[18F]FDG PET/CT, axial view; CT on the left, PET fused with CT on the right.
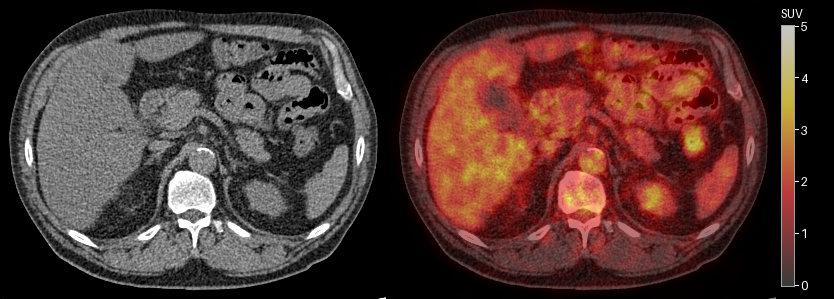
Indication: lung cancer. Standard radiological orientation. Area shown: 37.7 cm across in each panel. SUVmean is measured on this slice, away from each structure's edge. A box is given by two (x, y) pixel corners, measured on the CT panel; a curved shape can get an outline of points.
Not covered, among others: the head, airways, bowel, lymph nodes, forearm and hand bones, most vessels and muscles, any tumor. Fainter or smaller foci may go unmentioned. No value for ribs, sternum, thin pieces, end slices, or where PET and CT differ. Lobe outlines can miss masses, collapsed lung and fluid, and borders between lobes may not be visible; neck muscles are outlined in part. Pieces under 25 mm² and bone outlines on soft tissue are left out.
The slice passes through the abdomen.
Structures:
- Left adrenal gland: (224, 146)-(246, 170)
- Right adrenal gland: (145, 151)-(163, 164)
- Gallbladder: (119, 94)-(132, 125)
- Left kidney: (244, 180)-(286, 216); SUVmean about 2.6
- Liver: (36, 32)-(203, 228); SUVmean about 2.2
- Pancreas: (236, 128)-(269, 160) and (160, 89)-(199, 116); SUVmean about 1.6
- Spleen: (305, 145)-(347, 217); SUVmean about 1.8
- Aorta: (188, 148)-(215, 173); SUVmean about 2.5
- Inferior vena cava: (148, 140)-(170, 150)
- Portal and splenic vein: outline (193, 108) (213, 112) (223, 121) (227, 134) (201, 114) (196, 114) (179, 128) (167, 128) (156, 122) (156, 118) (162, 115); SUVmean about 1.8
- Left deep back muscles: (200, 231)-(283, 270); SUVmean about 0.8
- Right deep back muscles: (108, 232)-(189, 270); SUVmean about 0.6
- Vertebra: (168, 172)-(215, 213) and outline (207, 217) (209, 217) (209, 224) (199, 229) (196, 234) (195, 247) (193, 247) (193, 235) (186, 227) (180, 227) (179, 220) (196, 223) and (214, 222)-(221, 231); SUVmean about 2.4
- Right ribs: (25, 138)-(32, 164) and (137, 225)-(159, 239) and (68, 229)-(95, 245)
- Left ribs: (337, 85)-(350, 97) and (357, 135)-(363, 164) and (228, 222)-(249, 236) and (308, 223)-(329, 237)